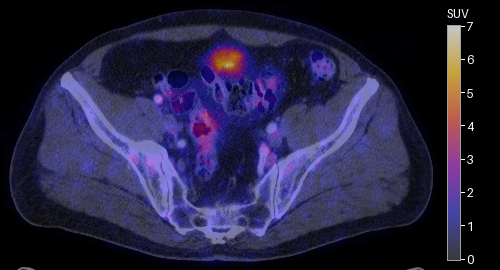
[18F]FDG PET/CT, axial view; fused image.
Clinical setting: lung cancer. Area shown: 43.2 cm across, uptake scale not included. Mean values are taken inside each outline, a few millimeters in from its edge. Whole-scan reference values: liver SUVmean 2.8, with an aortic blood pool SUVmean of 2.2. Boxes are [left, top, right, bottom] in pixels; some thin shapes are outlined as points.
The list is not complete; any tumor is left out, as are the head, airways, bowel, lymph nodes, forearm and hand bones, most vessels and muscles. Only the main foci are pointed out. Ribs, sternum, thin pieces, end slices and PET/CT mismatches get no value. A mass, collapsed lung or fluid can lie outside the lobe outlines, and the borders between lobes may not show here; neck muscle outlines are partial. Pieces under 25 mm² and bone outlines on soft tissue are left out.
Pelvic level.
Left iliac artery at [267, 122, 277, 132]. The right iliac artery is at [153, 95, 161, 103]. The left iliac vein is at [268, 132, 281, 146]. Right iliac vein: [164, 115, 177, 132]. Left gluteus maximus [270, 184, 403, 241]: SUVmean 0.5. Right gluteus maximus, outline 42,175 84,179 117,190 163,218 177,235 177,241 164,243 117,221 62,203 45,191, SUVmean 0.5. Left gluteus medius outline 385,102 394,109 395,131 403,152 401,168 375,180 333,184 302,197 308,179 343,158 367,135: SUVmean 0.6. The right gluteus medius is at [41, 102, 138, 188], SUVmean 0.7. Left gluteus minimus, outline 375,92 383,95 383,103 372,115 360,140 344,154 325,160 350,137 365,101, SUVmean 0.8. Right gluteus minimus outline 61,92 66,92 77,102 93,131 120,158 96,148 78,131 62,101: SUVmean 1.0. The left iliopsoas is at [279, 79, 363, 148], SUVmean 0.6. Right iliopsoas [87, 82, 161, 138]: SUVmean 0.7. The left ilium is at outline 367,78 375,79 378,86 364,101 351,134 306,173 286,211 276,217 275,187 279,162 329,135 341,123 348,105 361,94, SUVmean 1.2. Right ilium, outline 67,72 119,132 134,141 152,141 158,145 160,169 167,187 164,214 159,214 151,204 130,162 94,131 82,105 62,86 62,76, SUVmean 1.3. Sacrum, outline 164,155 186,187 186,200 198,209 250,204 256,197 253,189 275,165 274,217 263,234 245,229 234,237 224,237 223,243 213,243 197,228 181,234 167,217 170,190 162,168, SUVmean 1.0.
There is also increased uptake at [214, 52, 239, 69] (peak SUV 6.7 in this picture).